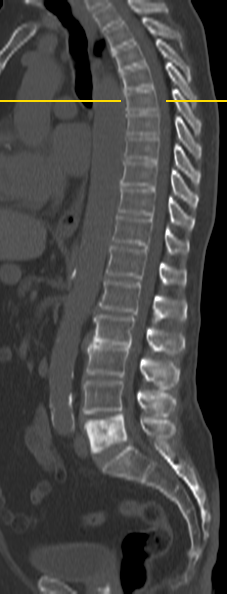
The yellow line on this side view shows where the following axial slice lies.
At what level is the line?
Level: T6.
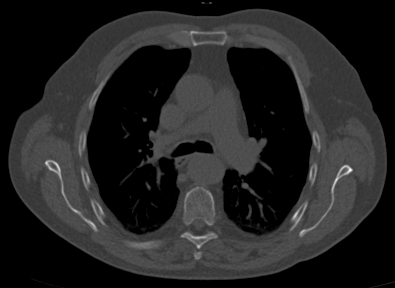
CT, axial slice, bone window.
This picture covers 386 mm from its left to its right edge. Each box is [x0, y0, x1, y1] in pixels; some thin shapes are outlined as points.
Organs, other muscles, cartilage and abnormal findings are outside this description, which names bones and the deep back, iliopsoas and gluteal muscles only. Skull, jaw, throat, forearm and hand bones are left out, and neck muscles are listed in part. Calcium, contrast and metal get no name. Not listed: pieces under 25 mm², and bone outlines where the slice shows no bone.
[{"structure": "part of T5", "location": "[194, 251, 200, 258]"}, {"structure": "T6 vertebra", "location": "[183, 187, 214, 224] and [181, 233, 217, 247]"}, {"structure": "left 3rd rib", "location": "[291, 62, 308, 112]"}, {"structure": "left 4th rib", "location": "[312, 131, 319, 152]"}, {"structure": "left 5th rib", "location": "[309, 162, 316, 186]"}, {"structure": "left 6th rib", "location": "[289, 201, 307, 230]"}, {"structure": "right 3rd rib", "location": "[89, 78, 106, 109]"}, {"structure": "right 4th rib", "location": "[78, 130, 85, 157]"}, {"structure": "right 5th rib", "location": "[81, 166, 89, 189]"}, {"structure": "right 6th rib", "location": "[90, 197, 105, 224]"}, {"structure": "right 7th rib", "location": "[123, 241, 160, 248]"}, {"structure": "sternum", "location": "[189, 30, 226, 44]"}, {"structure": "left scapula", "location": "outline 345,164 351,168 351,171 336,182 330,209 316,226 301,236 300,232 315,224 327,210 331,202 333,181 339,169"}, {"structure": "right scapula", "location": "outline 48,159 55,161 60,168 63,191 67,200 95,225 95,230 68,206 61,192 59,177 45,164"}, {"structure": "left deep back muscles", "location": "[204, 241, 239, 261]"}, {"structure": "right deep back muscles", "location": "[160, 241, 193, 261]"}]